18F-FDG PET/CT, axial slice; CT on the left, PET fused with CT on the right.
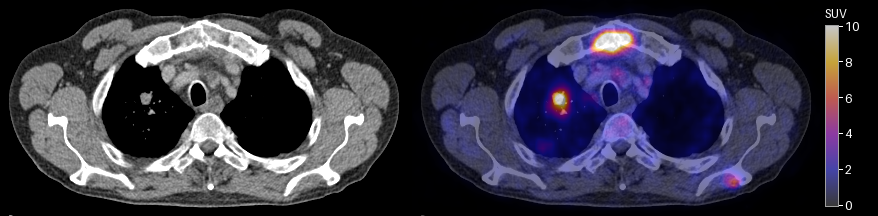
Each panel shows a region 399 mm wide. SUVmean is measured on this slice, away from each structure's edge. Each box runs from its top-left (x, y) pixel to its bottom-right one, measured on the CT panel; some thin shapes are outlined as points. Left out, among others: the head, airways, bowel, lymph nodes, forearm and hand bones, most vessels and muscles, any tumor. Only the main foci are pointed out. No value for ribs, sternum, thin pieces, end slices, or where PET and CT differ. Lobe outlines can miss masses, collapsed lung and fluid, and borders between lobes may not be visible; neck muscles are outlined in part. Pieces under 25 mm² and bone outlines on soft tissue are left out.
Chest.
The left lower lobe is at (251, 151) to (276, 156). Left upper lobe, (222, 60) to (310, 153), SUVmean 0.9. The right upper lobe is at (103, 59) to (193, 156), SUVmean 1.2. Left deep back muscles (214, 163) to (244, 186): SUVmean 0.8. Right deep back muscles, (171, 163) to (204, 187), SUVmean 0.8. Left scapula at outline (359, 114) (363, 116) (362, 122) (349, 126) (345, 144) (330, 160) (330, 167) (338, 174) (338, 179) (328, 183) (320, 174) (309, 173) (285, 194) (291, 179) (317, 168) (329, 158) (345, 138) (345, 118) and (291, 162) to (302, 170). Right scapula outline (49, 114) (66, 118) (67, 140) (90, 166) (103, 168) (112, 174) (122, 173) (132, 186) (99, 173) (90, 174) (83, 184) (73, 181) (70, 176) (80, 168) (80, 160) (65, 142) (63, 129) (48, 123): SUVmean 0.9. The sternum is at (167, 20) to (234, 54). Vertebrae (parts of two levels) (190, 113) to (228, 143) and (189, 145) to (202, 155) and outline (219, 145) (223, 145) (230, 153) (237, 156) (241, 163) (246, 165) (245, 169) (238, 169) (227, 163) (225, 154) (216, 155) (215, 151) and (195, 156) to (205, 161) and (175, 158) to (191, 170) and (207, 181) to (212, 189): SUVmean 2.5. Right ribs: (135, 40) to (161, 65) and (92, 70) to (113, 112) and outline (185, 137) (188, 146) (173, 165) (165, 170) (146, 169) (152, 163) (179, 149) (184, 144) and (103, 143) to (128, 166). Left ribs: (243, 36) to (268, 65) and outline (288, 62) (293, 63) (294, 67) (307, 80) (313, 91) (313, 96) (309, 96) (294, 81) (288, 69) and (309, 119) to (319, 146) and outline (229, 135) (255, 157) (285, 160) (302, 156) (304, 159) (287, 172) (275, 172) (261, 162) (247, 162) (238, 155) (227, 144).
A focus of increased uptake lies at the edge of the sternum, at (178, 29) to (222, 57); peak above SUV 10, the top of the scale. There is a focus of increased uptake in the right lung field, in or next to the right upper lobe (peak above SUV 10, the top of the scale), at (134, 84) to (159, 118). There is a focus of increased uptake in the chest, left of the midline, next to the left scapula (peak SUV 6.1 in this picture), at (312, 174) to (327, 188). A focus of increased uptake lies in the chest, near the midline, at (199, 68) to (211, 79); peak SUV 3.9 in this picture. A focus of increased uptake lies in the chest, left of the midline, next to the left upper lobe, at (231, 77) to (237, 85); peak SUV 3.4 in this picture. Focal uptake in the chest, right of the midline, next to the right upper lobe, at (172, 94) to (184, 100): peak SUV 3.2 in this picture.